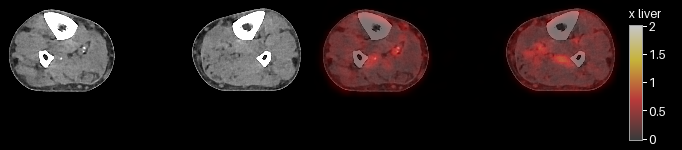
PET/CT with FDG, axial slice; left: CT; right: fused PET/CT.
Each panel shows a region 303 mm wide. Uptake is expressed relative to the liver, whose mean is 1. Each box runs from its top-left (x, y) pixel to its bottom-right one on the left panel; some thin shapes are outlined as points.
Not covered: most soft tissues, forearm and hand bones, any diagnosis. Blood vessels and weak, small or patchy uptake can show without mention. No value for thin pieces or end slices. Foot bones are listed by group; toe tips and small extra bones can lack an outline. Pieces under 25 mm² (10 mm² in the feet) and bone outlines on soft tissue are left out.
The slice passes through the lower legs.
On this slice:
Left fibula: (257, 51) to (271, 65)
Right fibula: (38, 51) to (53, 67)
Left tibia: (232, 11) to (265, 40); mean uptake 0.1 times the liver's
Right tibia: (45, 12) to (77, 39); mean uptake 0.1 times the liver's